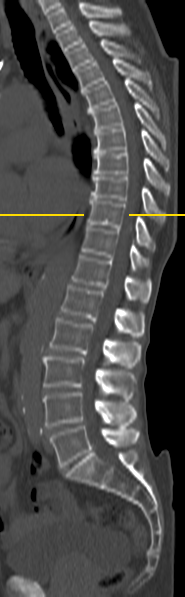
Sagittal CT along the spine; the yellow line, broken over the vertebra, marks the level of the next picture.
The line runs through the body of T10.
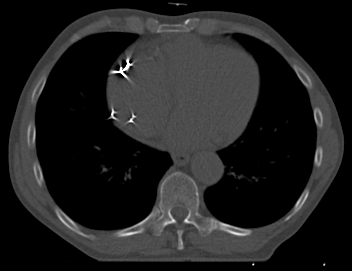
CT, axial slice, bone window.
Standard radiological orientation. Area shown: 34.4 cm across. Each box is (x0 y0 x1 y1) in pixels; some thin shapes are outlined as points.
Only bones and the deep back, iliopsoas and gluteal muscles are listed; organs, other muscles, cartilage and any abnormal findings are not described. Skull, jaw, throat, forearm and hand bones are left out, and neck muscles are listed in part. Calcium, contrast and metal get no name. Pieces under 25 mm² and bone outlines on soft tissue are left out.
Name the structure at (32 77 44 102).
Right 6th rib.
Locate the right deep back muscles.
At (124 231 175 248).
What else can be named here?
Right 10th rib: outline 156,208 159,213 148,227 138,233 118,234 119,231 131,228 146,219
Left 7th rib: (315 108 321 127)
Left 8th rib: (315 148 321 167)
Right 8th rib: (33 163 43 187)
Left 6th rib: (295 66 311 88)
T10 vertebra: (152 172 211 234)
Left 10th rib: (207 217 251 234)
Sternum: (154 23 187 31)
Part of T9: (178 229 183 248)
Left 9th rib: (282 191 308 222)
Right 9th rib: (56 208 95 239)
Left deep back muscles: (185 229 243 250)
Right 7th rib: (27 125 35 147)